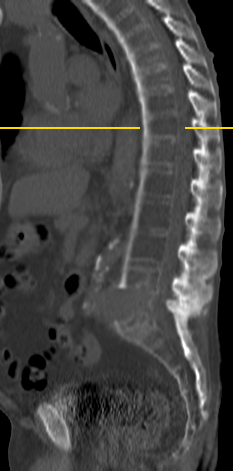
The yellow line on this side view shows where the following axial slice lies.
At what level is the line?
The slice is at T11.
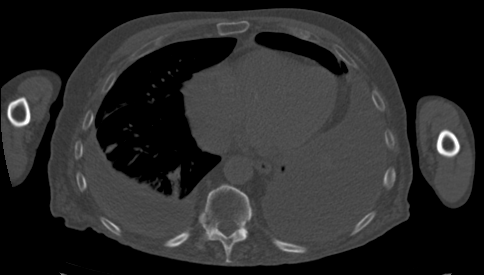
Axial CT, bone window.
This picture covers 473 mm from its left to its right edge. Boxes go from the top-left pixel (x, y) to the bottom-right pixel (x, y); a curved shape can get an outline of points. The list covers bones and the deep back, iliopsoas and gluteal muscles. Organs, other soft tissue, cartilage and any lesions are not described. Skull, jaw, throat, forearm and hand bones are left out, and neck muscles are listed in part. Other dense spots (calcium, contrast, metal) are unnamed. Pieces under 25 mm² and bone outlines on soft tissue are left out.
The T11 vertebra is at (198, 185) to (251, 262). Left 6th rib: (335, 46) to (356, 67). Left 7th rib: (372, 91) to (384, 110). Left 8th rib at (385, 131) to (393, 148). Left 9th rib: (383, 168) to (394, 188). The left 10th rib is at (351, 212) to (374, 234). Left 11th rib: (271, 238) to (305, 251). Right 5th rib: (132, 45) to (150, 57). Right 6th rib: (101, 74) to (114, 93). Right 7th rib: (83, 111) to (93, 130). Right 8th rib at (75, 142) to (82, 159). The right 9th rib is at (77, 172) to (86, 191). Right 10th rib: (101, 217) to (120, 234). Right 11th rib at (166, 229) to (192, 245). Sternum at (216, 21) to (249, 35). Left humerus at (436, 128) to (459, 157). Right humerus: (7, 97) to (30, 127). Left deep back muscles: (234, 242) to (276, 264). The right deep back muscles are at (183, 243) to (220, 261).